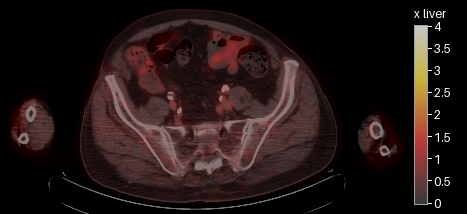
FDG PET/CT, axial slice; fused image.
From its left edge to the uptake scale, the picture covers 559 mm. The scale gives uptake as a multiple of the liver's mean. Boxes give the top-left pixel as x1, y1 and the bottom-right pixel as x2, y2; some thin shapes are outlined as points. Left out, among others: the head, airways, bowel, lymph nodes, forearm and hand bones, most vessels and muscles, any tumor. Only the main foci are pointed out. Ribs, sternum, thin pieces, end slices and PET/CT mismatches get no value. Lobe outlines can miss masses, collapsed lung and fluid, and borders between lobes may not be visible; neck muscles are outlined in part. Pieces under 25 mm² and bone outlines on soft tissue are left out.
The slice passes through the pelvis.
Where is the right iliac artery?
At x1=167 y1=92 x2=174 y2=99.
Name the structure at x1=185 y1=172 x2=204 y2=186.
Right deep back muscles, mean uptake 0.3 times the liver's.
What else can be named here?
Right gluteus medius: x1=93 y1=99 x2=149 y2=157; mean uptake 0.4 times the liver's
Right gluteus maximus: x1=106 y1=155 x2=170 y2=186; mean uptake 0.3 times the liver's
Left iliac artery: x1=222 y1=85 x2=228 y2=92
Left iliac vein: x1=220 y1=100 x2=230 y2=109
Left ilium: outline 288,60 298,64 290,105 268,130 251,165 244,170 236,171 233,167 246,137 250,119 269,115 282,100 286,73 284,63; mean uptake 0.4 times the liver's
Right ilium: outline 108,75 113,75 128,110 137,120 161,127 174,153 176,175 170,174 162,167 142,137 120,117 115,108 110,87 105,80; mean uptake 0.4 times the liver's
Left gluteus minimus: x1=278 y1=104 x2=293 y2=123
Right gluteus minimus: outline 105,88 109,92 114,109 135,136 125,131 110,116 103,97
Left iliopsoas: outline 282,70 284,73 282,93 277,105 269,114 253,117 244,109 237,108 229,102 229,92 235,87 241,87 249,93 254,102 266,103 277,90; mean uptake 0.3 times the liver's
Right iliopsoas: x1=123 y1=93 x2=167 y2=124; mean uptake 0.3 times the liver's
Right iliac vein: x1=169 y1=102 x2=176 y2=109
Sacrum: x1=162 y1=120 x2=249 y2=173; mean uptake 0.4 times the liver's
Left gluteus maximus: x1=247 y1=146 x2=308 y2=181; mean uptake 0.2 times the liver's
Left deep back muscles: x1=214 y1=169 x2=233 y2=183; mean uptake 0.3 times the liver's
Left gluteus medius: x1=260 y1=82 x2=316 y2=155; mean uptake 0.3 times the liver's